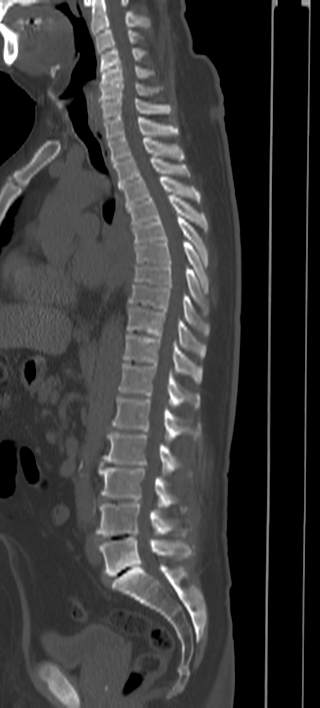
CT, curved sagittal reformat along the spine, bone window.
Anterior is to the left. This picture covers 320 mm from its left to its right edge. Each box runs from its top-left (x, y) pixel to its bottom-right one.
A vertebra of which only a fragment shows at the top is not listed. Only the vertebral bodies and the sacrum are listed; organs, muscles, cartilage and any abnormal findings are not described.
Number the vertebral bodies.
C2 at (92, 0) to (108, 35) (only partly shown). C3: (96, 32) to (113, 49). C4 at (101, 51) to (119, 67). C5: (101, 68) to (122, 83). C6: (101, 84) to (122, 98). The C7 vertebra is at (103, 102) to (121, 116). The T1 vertebra is at (105, 119) to (122, 137). T2: (109, 140) to (128, 158). T3 at (115, 161) to (137, 181). T4: (123, 181) to (147, 203). T5: (130, 201) to (156, 223). T6 at (135, 222) to (163, 242). T7 at (137, 243) to (170, 263). T8: (137, 267) to (170, 284). T9: (131, 288) to (169, 308). T10 at (129, 309) to (163, 333). The T11 vertebra is at (124, 336) to (159, 362). T12 at (120, 366) to (155, 394). L1: (115, 399) to (148, 428). L2: (109, 435) to (145, 464). L3 at (105, 468) to (143, 497). The L4 vertebra is at (100, 504) to (138, 536). L5: (101, 540) to (138, 572). Sacrum and coccyx: (112, 564) to (205, 698).